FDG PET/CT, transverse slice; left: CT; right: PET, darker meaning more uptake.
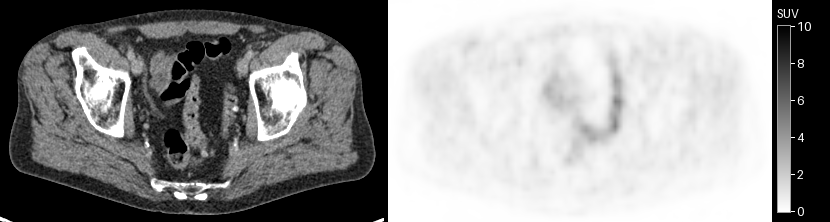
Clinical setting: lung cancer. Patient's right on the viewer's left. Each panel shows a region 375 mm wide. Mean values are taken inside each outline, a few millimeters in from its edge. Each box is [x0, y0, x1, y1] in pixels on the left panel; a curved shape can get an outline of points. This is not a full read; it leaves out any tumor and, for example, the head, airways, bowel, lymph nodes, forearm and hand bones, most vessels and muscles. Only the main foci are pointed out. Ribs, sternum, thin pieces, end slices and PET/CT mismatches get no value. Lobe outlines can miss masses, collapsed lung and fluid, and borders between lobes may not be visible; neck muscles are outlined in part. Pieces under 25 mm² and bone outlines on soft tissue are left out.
The slice passes through the pelvis.
Structures:
- Left external iliac or femoral artery: [246, 49, 254, 59]
- Right external iliac artery: [127, 51, 134, 59]
- Left external iliac vein: [236, 56, 248, 75]
- Right external iliac vein: [132, 59, 143, 75]
- Left gluteus maximus: [233, 133, 352, 195]; SUVmean 0.6
- Right gluteus maximus: [33, 126, 151, 195]; SUVmean 0.6
- Left gluteus medius: [303, 68, 352, 142]; SUVmean 0.9
- Right gluteus medius: [25, 65, 72, 136]; SUVmean 0.9
- Left gluteus minimus: outline 313,62 325,66 320,99 308,122 298,132 292,133 299,111 309,95; SUVmean 1.0
- Right gluteus minimus: outline 53,56 61,57 72,93 88,125 78,121 62,102 49,72; SUVmean 1.1
- Left iliopsoas: [253, 34, 315, 67]; SUVmean 0.9
- Right iliopsoas: [65, 34, 126, 68]; SUVmean 0.9
- Left ilium and acetabulum: [250, 53, 305, 140]; SUVmean 0.6
- Right ilium and acetabulum: [73, 47, 129, 137]; SUVmean 0.6
- Sacrum: outline 153,179 171,184 229,184 208,187 206,198 199,200 195,193 177,198 172,186 157,190 151,186; SUVmean 0.5